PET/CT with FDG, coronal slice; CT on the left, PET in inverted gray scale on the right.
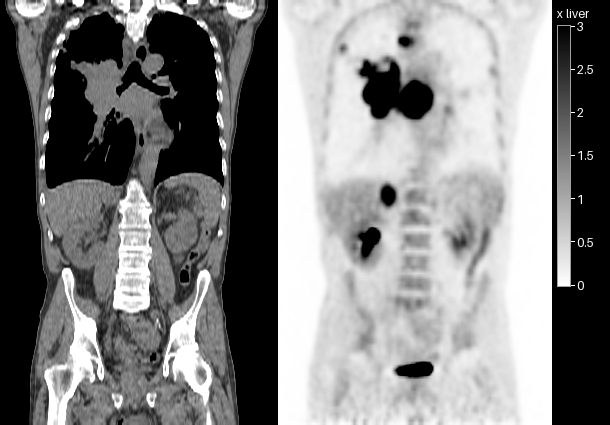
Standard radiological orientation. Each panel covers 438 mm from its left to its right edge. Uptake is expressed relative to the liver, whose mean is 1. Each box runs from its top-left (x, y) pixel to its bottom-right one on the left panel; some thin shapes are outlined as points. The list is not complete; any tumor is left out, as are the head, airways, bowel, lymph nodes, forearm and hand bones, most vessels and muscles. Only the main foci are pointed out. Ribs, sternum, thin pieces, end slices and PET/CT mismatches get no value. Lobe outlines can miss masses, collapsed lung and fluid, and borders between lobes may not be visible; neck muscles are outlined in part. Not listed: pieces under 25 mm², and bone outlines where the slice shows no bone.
The plane lies in the middle of the trunk.
On this slice:
Right adrenal gland: (105, 203) to (108, 205)
Urinary bladder: (138, 366) to (148, 371) and (116, 366) to (125, 371)
Left kidney: (164, 212) to (196, 252); mean uptake 1.5 times the liver's
Right kidney: (63, 216) to (102, 268); mean uptake 1.5 times the liver's
Liver: (46, 181) to (115, 236); mean uptake on this slice 1.1 times the whole liver's mean outside the focus
Left lower lobe: (155, 100) to (222, 183); mean uptake 0.3 times the liver's
Right lower lobe: (45, 97) to (135, 186); mean uptake 0.2 times the liver's
Left upper lobe: (147, 12) to (217, 111); mean uptake 0.2 times the liver's
Right upper lobe: (53, 12) to (123, 99); mean uptake 0.3 times the liver's
Pancreas: (193, 206) to (198, 211)
Spleen: outline (189, 172) (196, 172) (197, 175) (209, 175) (218, 184) (220, 194) (219, 215) (214, 227) (207, 227) (204, 218) (205, 206) (199, 199) (199, 191) (196, 190) (195, 186) (190, 186) (189, 183) (175, 183) (174, 186) (166, 186) (166, 181) (172, 178) (173, 175) (188, 175); mean uptake 0.9 times the liver's
Myocardium: (163, 134) to (171, 143)
Left atrium: (127, 94) to (151, 124); over 3 x liver, where the scale ends
Aorta: (139, 147) to (158, 183) and (146, 56) to (162, 71); mean uptake 0.8 times the liver's
Left iliac vein: (155, 309) to (159, 315)
Pulmonary artery: (155, 78) to (168, 86)
Left gluteus medius: (206, 287) to (223, 355); mean uptake 0.4 times the liver's
Right gluteus medius: (37, 281) to (63, 365); mean uptake 0.5 times the liver's
Left gluteus minimus: (196, 306) to (214, 361); mean uptake 0.4 times the liver's
Right gluteus minimus: outline (64, 306) (68, 306) (73, 319) (72, 340) (64, 355) (56, 358) (55, 361) (50, 361) (51, 356) (58, 349) (64, 330); mean uptake 0.5 times the liver's
Left iliopsoas: outline (153, 231) (158, 234) (170, 266) (173, 281) (171, 305) (179, 306) (180, 303) (188, 299) (192, 291) (195, 291) (195, 299) (191, 308) (188, 309) (187, 315) (184, 318) (180, 318) (179, 321) (171, 321) (171, 306) (165, 299) (162, 299) (156, 290) (152, 268) (154, 250) (151, 237) and (198, 397) to (200, 402); mean uptake 0.4 times the liver's
Right psoas: (93, 219) to (118, 296); mean uptake 0.5 times the liver's
Right iliopsoas: (76, 297) to (96, 318); mean uptake 0.7 times the liver's
Left ilium and acetabulum: outline (200, 272) (208, 272) (209, 283) (195, 316) (193, 336) (198, 349) (195, 350) (195, 355) (182, 355) (177, 361) (170, 361) (168, 374) (165, 377) (163, 366) (166, 350) (169, 346) (172, 325) (178, 322) (179, 319) (183, 319) (189, 309) (192, 308) (196, 299) (197, 278); mean uptake 0.8 times the liver's
Left inferior pubic (ischiopubic) ramus: (146, 394) to (155, 405)
Right ilium and acetabulum: outline (63, 269) (69, 269) (71, 272) (73, 281) (72, 296) (75, 305) (87, 319) (91, 319) (94, 322) (95, 343) (102, 362) (103, 377) (98, 377) (95, 365) (89, 365) (85, 358) (75, 358) (70, 352) (70, 347) (74, 340) (75, 322) (64, 290); mean uptake 0.9 times the liver's
Right inferior pubic (ischiopubic) ramus: (112, 394) to (121, 408)
Sacrum: (114, 294) to (148, 311); mean uptake 1.4 times the liver's
Left clavicle: (188, 0) to (197, 2)
Right clavicle: (73, 0) to (82, 5)
Left femur: (172, 353) to (211, 405) and (207, 409) to (210, 424); mean uptake 0.4 times the liver's
Right femur: (45, 356) to (92, 424); mean uptake 0.7 times the liver's
Left humerus: (226, 0) to (254, 18); mean uptake 0.3 times the liver's
Right humerus: (16, 0) to (45, 18); mean uptake 0.3 times the liver's
Left scapula: (211, 0) to (217, 5)
Right scapula: (57, 0) to (62, 2)
Vertebrae (parts of 10 levels): (143, 0) to (148, 2) and (111, 0) to (158, 18) and (127, 19) to (144, 33) and (132, 34) to (137, 40) and (130, 181) to (135, 183) and (123, 187) to (148, 205) and (119, 206) to (151, 227) and (119, 231) to (151, 252) and (118, 253) to (149, 274) and (116, 275) to (148, 293); mean uptake 1.2 times the liver's
Right ribs: (116, 16) to (124, 24) and (67, 19) to (77, 27) and (57, 34) to (63, 43) and (52, 50) to (57, 58) and (51, 66) to (55, 74) and (48, 87) to (52, 99) and (45, 106) to (50, 121) and (43, 131) to (48, 143) and (40, 156) to (44, 168) and (40, 194) to (44, 205) and (48, 231) to (52, 236)
Left ribs: (158, 0) to (181, 15) and (147, 19) to (149, 24) and (197, 22) to (206, 30) and (210, 37) to (216, 46) and (215, 53) to (220, 61) and (215, 69) to (220, 80) and (217, 91) to (221, 102) and (217, 112) to (222, 127) and (220, 141) to (225, 149) and (222, 159) to (225, 174) and (222, 197) to (225, 208)
Increased uptake in or close to the urinary bladder lies at (117, 362) to (154, 377); peak over 3 x liver, where the scale ends. Increased uptake in or close to the left kidney lies at (176, 237) to (187, 249); peak uptake 2.5 times the liver's mean. On PET there is increased uptake at (78, 228) to (102, 258), in or next to the right kidney (peak over 3 x liver, where the scale ends).
Increased uptake in the chest, right of the midline, next to the right upper lobe and the right lower lobe covers (80, 56) to (156, 118) (peak over 3 x liver, where the scale ends). A focus of increased uptake lies at the edge of the liver, at (103, 184) to (117, 205); peak over 3 x liver, where the scale ends. Focal uptake in the chest, near the midline, next to the right upper lobe and the spine, at (119, 34) to (137, 49): peak over 3 x liver, where the scale ends. A focus of increased uptake lies in the chest, right of the midline, next to the right upper lobe, at (62, 44) to (67, 52); peak uptake 2.0 times the liver's mean. Focal uptake in the left lung field, in or next to the left lower lobe, at (168, 106) to (171, 111): peak uptake 1.5 times the liver's mean.